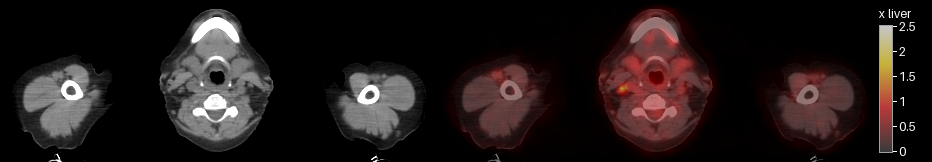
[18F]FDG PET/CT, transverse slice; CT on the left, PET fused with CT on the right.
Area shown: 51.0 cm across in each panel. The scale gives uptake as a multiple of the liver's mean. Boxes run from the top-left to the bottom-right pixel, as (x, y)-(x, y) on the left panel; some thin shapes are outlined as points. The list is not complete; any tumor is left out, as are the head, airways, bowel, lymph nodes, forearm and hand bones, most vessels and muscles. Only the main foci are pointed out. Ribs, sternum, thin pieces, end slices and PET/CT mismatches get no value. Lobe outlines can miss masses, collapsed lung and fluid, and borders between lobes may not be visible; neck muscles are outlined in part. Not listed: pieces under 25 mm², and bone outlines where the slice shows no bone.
Level of the middle cervical spine.
On this slice:
Left deep back muscles (part): (221, 120)-(234, 132)
Right deep back muscles (part): (195, 124)-(205, 130)
Left humerus: (358, 85)-(379, 103); mean uptake 0.2 times the liver's
Right humerus: (61, 81)-(82, 99); mean uptake 0.3 times the liver's
Cervical vertebrae (parts of two levels): (206, 94)-(223, 107) and (204, 101)-(225, 108) and (224, 107)-(236, 116) and (193, 108)-(207, 116)
Focal uptake at the level of the middle of the neck, right of the midline, in front of the spine, at (182, 87)-(186, 90): peak uptake 1.6 times the liver's mean.